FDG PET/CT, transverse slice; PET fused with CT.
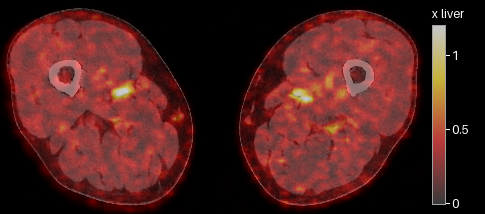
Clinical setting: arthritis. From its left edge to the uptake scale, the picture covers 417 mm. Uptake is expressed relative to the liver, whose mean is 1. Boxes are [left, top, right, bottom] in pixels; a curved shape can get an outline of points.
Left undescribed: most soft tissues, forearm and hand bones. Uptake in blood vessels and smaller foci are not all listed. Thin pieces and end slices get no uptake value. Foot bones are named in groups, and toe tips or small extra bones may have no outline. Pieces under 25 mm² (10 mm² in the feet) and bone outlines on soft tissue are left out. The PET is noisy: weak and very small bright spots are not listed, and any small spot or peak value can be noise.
Thigh level.
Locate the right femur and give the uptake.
At [49, 58, 82, 96]; mean uptake 0.2 times the liver's.
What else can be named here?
Left femur: [342, 58, 374, 94]; mean uptake 0.2 times the liver's
Focal uptake in the right thigh, at [113, 86, 130, 97]: peak over 1.2 x liver, where the scale ends. There is a focus of increased uptake in the left thigh (peak over 1.2 x liver, where the scale ends), at [291, 89, 312, 102]. Blood vessels and other physiologic uptake can look like this, as can disease.